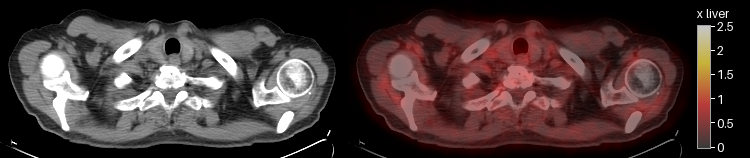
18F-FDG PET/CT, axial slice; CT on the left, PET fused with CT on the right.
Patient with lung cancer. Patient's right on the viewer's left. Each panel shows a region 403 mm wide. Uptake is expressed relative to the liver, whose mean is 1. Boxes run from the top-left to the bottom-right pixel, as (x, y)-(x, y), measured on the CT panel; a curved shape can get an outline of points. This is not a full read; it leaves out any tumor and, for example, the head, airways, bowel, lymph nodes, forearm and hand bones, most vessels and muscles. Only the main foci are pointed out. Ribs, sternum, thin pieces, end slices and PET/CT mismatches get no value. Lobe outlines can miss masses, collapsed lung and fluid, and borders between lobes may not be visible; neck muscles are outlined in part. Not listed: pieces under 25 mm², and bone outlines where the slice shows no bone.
Level of the thoracic inlet.
Left thyroid lobe: (174, 35)-(192, 60). Right thyroid lobe at (149, 35)-(167, 61). Left deep back muscles (174, 106)-(197, 128): mean uptake 0.4 times the liver's. Right deep back muscles (140, 107)-(165, 128): mean uptake 0.5 times the liver's. Left clavicle at (211, 48)-(235, 74). The right clavicle is at (114, 38)-(140, 61). The left humerus is at (277, 59)-(312, 98), mean uptake 0.1 times the liver's. Right humerus (41, 54)-(66, 79): mean uptake 0.2 times the liver's. Left scapula (254, 83)-(291, 106) and (277, 111)-(292, 132): mean uptake 0.3 times the liver's. The right scapula is at outline (67, 72) (71, 81) (87, 93) (84, 99) (70, 100) (66, 104) (64, 116) (68, 129) (65, 129) (54, 107) (56, 93) (45, 86) (44, 79) (52, 80), mean uptake 0.3 times the liver's. Vertebrae (parts of two levels), (155, 67)-(183, 88) and (175, 91)-(186, 103) and (140, 92)-(164, 110) and (186, 97)-(200, 109), mean uptake 0.6 times the liver's. The right ribs are at (115, 73)-(130, 87) and outline (151, 86) (153, 89) (150, 94) (137, 106) (126, 110) (116, 107) (118, 102) (140, 95). Left ribs at (182, 73)-(223, 88) and (195, 96)-(210, 106).